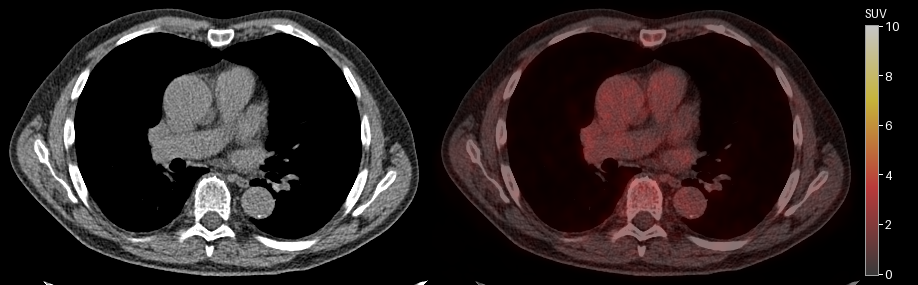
18F-FDG PET/CT, transverse slice; CT on the left, PET fused with CT on the right.
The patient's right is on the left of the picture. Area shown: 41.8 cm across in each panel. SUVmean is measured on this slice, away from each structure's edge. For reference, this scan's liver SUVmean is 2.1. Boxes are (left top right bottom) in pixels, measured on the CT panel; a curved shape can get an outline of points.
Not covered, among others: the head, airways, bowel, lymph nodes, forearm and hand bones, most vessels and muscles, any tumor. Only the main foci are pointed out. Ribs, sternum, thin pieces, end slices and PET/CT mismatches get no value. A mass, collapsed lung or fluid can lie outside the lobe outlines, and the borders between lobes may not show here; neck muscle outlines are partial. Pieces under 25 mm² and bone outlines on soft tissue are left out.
Chest.
[{"structure": "left lower lobe", "location": "(261 161 358 231) and (253 180 264 184)", "uptake": "SUVmean 0.5, well below the liver"}, {"structure": "right lower lobe", "location": "(99 165 169 231) and (169 168 192 213) and (155 221 165 225)", "uptake": "SUVmean 0.4, well below the liver"}, {"structure": "right middle lobe", "location": "(143 121 156 133)"}, {"structure": "left upper lobe", "location": "(223 34 361 173)", "uptake": "SUVmean 0.3, well below the liver"}, {"structure": "right upper lobe", "location": "(74 34 221 204)", "uptake": "SUVmean 0.3, well below the liver"}, {"structure": "aorta", "location": "(165 75 210 119) and (240 186 275 217)", "uptake": "SUVmean 1.7, below the liver"}, {"structure": "pulmonary artery", "location": "outline 236,68 249,72 252,90 230,121 221,147 207,156 160,159 157,154 160,141 222,125 214,81 222,72", "uptake": "SUVmean 1.5, below the liver"}, {"structure": "left deep back muscles", "location": "(216 240 261 261)", "uptake": "SUVmean 0.8"}, {"structure": "right deep back muscles", "location": "(159 238 204 259)", "uptake": "SUVmean 0.8"}, {"structure": "left scapula", "location": "outline 392,171 395,173 393,181 358,214 354,214 357,208 371,199 377,185"}, {"structure": "right scapula", "location": "outline 37,140 47,150 48,162 53,173 68,186 75,200 70,198 66,188 54,176 49,167 39,159 34,148"}, {"structure": "sternum", "location": "(207 29 233 46)"}, {"structure": "vertebrae (parts of two levels)", "location": "(177 177 233 242) and (207 246 212 254)", "uptake": "SUVmean 1.9"}, {"structure": "right ribs", "location": "(116 29 150 45) and (71 72 87 99) and (65 120 73 148) and outline 73,166 78,169 81,175 87,191 85,201 89,207 82,201 74,185 70,171"}, {"structure": "left ribs", "location": "(284 26 318 45) and (345 69 359 96) and (360 117 369 147) and outline 365,171 366,177 363,187 352,207 344,214 347,210 345,205 348,194 353,188 354,181 and outline 257,236 277,243 313,242 306,247 288,250 287,248 265,244"}]